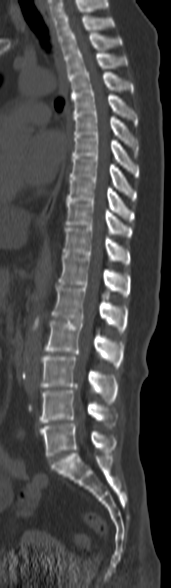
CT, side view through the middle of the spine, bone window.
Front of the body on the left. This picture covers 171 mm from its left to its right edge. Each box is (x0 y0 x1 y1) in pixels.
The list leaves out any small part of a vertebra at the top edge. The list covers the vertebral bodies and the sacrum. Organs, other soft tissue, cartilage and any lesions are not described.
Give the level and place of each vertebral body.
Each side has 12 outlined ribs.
Levels are numbered from the top of the neck down, with 7 cervical, then 12 thoracic (whether or not they carry ribs), then lumbar. Counted this way, this spine has six lumbar vertebrae, the last being L6. Other ways of numbering can give other names.
T1: (50 6 63 17). T2: (56 18 68 35). T3: (61 39 76 55). T4 at (66 57 85 77). T5: (71 78 90 95). T6 at (74 96 96 119). T7: (75 120 97 134). T8 at (75 138 97 155). T9: (72 159 97 176). T10 at (69 180 94 200). T11: (68 203 93 222). T12 at (64 228 91 252). The L1 vertebra is at (62 255 87 284). L2: (55 288 83 317). The L3 vertebra is at (47 321 79 350). L4: (42 357 74 386). L5 at (42 390 73 420). L6 at (43 423 74 454). Sacrum and coccyx at (52 453 127 578).